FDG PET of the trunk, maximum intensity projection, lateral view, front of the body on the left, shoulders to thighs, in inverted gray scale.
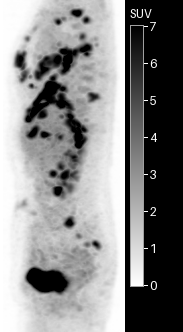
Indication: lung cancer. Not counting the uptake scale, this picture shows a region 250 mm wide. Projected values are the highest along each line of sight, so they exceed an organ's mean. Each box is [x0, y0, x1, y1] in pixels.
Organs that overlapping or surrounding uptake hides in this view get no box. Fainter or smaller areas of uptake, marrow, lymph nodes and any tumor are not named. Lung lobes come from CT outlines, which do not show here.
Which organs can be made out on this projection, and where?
The urinary bladder is at [24, 264, 70, 295], peak above SUV 7, the top of the scale. Kidney region, [49, 122, 92, 204], peak above SUV 7, the top of the scale.
Increased uptake at the level of the chest covers [57, 46, 73, 76] (peak above SUV 7, the top of the scale). An area of increased uptake lies at the level of the chest, covering [24, 72, 74, 123]; peak above SUV 7, the top of the scale. Focal uptake at the level of the abdomen, at [72, 132, 87, 149]: peak above SUV 7, the top of the scale. A focus of increased uptake lies at the level of the abdomen, at [52, 185, 63, 197]; peak above SUV 7, the top of the scale. A focus of increased uptake lies at the level of the lower neck or upper chest, at [68, 8, 83, 18]; peak above SUV 7, the top of the scale. Focal uptake at the level of the chest, at [71, 41, 93, 68]: peak above SUV 7, the top of the scale.
There is also increased uptake at [64, 117, 82, 133], [26, 124, 40, 139], [39, 130, 52, 139] and [81, 124, 87, 133] on this projection (brightest of these: peak above SUV 7, the top of the scale).